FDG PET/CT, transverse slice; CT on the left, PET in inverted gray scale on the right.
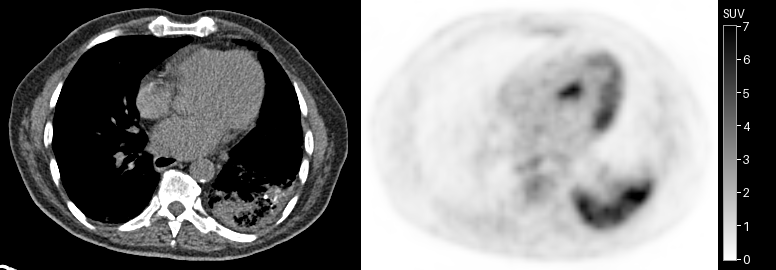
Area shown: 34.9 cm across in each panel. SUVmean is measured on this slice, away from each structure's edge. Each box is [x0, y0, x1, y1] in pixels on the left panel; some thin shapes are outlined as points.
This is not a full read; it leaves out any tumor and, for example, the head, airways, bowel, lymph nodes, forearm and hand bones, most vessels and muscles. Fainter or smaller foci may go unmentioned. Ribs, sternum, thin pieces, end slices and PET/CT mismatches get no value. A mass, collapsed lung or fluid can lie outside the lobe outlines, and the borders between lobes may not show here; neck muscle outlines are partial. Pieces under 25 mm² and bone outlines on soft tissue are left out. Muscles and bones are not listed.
The slice passes through the chest.
Structures:
Lower lobe of the left lung: [220, 152, 285, 183]; mean SUV 0.9
Lower lobe of the right lung: [64, 134, 158, 222]; mean SUV 0.8
Middle lobe of the right lung: [53, 35, 191, 168]; mean SUV 0.5
Upper lobe of the left lung: [235, 49, 301, 164]; mean SUV 0.6
Upper lobe of the right lung: [82, 35, 146, 56] and [58, 163, 75, 182] and [122, 95, 128, 113]
Heart muscle: outline 232,51 249,52 260,62 264,72 264,93 257,115 238,130 232,130 228,125 240,117 252,101 256,85 252,66 244,59 233,59 227,63 214,87 207,90 196,88; mean SUV 3.5
Left atrium: [153, 109, 227, 156]; mean SUV 1.9
Right atrium: [135, 72, 172, 118]; mean SUV 1.8
Left ventricle: [192, 59, 255, 124]; mean SUV 3.0
Right ventricle: [167, 46, 231, 88]; mean SUV 1.5
Aorta: [190, 159, 214, 181] and [173, 94, 189, 111]; mean SUV 1.8
An area of increased uptake lies in the chest, left of the midline, covering [212, 179, 291, 228]; peak above the display maximum of SUV 7.